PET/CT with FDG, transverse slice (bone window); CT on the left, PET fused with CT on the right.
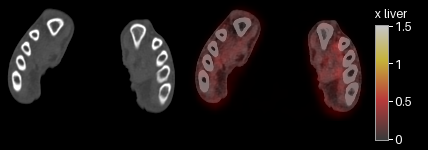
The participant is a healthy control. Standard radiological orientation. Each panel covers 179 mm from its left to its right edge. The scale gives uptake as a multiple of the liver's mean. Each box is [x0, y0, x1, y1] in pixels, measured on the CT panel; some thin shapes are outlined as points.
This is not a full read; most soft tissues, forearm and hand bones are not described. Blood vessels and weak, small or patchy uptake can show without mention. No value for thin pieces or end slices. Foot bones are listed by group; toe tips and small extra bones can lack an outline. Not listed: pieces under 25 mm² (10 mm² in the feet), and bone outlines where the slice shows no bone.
Ankle or foot level.
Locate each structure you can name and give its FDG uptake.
Outlined structures:
- Left metatarsal bones: [151, 37, 171, 104] and [130, 23, 146, 50]; mean uptake 0.1 times the liver's
- Right metatarsal bones: outline 33,29 39,31 39,36 30,42 31,52 25,59 21,89 16,92 11,79 16,57 and [46, 17, 63, 36]; mean uptake 0.1 times the liver's